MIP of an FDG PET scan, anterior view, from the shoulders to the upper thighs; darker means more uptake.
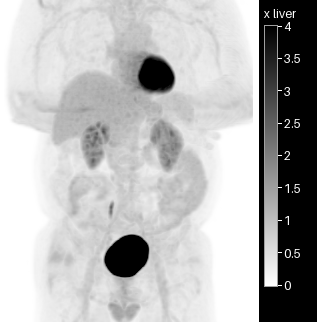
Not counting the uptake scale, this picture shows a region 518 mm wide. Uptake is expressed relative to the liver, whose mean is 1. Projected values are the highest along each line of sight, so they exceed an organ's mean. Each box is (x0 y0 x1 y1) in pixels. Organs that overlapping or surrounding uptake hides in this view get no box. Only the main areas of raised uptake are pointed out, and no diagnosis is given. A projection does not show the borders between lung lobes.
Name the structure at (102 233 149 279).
Bladder, peak above the display maximum of 4 x liver.
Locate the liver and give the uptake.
At (50 72 155 155); around 1.1 on the scale as projected.
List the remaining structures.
Left kidney: (146 118 184 177); up to 2.4 x liver
Heart: (110 49 174 96); peak above the display maximum of 4 x liver
Right kidney: (78 117 113 171); up to 2.7 x liver